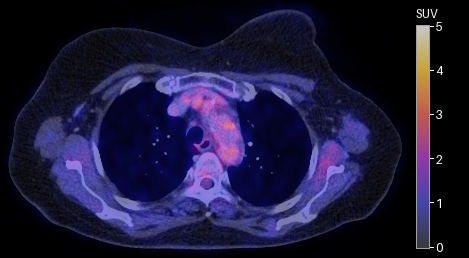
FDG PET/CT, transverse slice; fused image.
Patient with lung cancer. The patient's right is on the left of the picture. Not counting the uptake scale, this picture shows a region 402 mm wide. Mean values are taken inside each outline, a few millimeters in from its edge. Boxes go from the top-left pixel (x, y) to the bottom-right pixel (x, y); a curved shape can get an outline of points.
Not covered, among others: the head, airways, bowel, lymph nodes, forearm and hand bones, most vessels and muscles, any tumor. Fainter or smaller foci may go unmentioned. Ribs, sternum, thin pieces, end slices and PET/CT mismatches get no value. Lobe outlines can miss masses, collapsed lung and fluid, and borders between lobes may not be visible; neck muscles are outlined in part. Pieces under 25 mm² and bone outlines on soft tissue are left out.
Chest.
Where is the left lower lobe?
At (236, 188) to (269, 204).
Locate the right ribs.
At (120, 77) to (139, 93) and (94, 145) to (102, 175) and (185, 169) to (192, 181) and (116, 196) to (142, 209).
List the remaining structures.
Vertebrae (parts of two levels): (200, 153) to (218, 162) and (177, 160) to (233, 204); SUVmean about 1.2
Left ribs: (273, 88) to (292, 104) and (310, 146) to (316, 178) and (223, 173) to (228, 184) and (271, 196) to (299, 212)
Aorta: (208, 114) to (239, 162); SUVmean about 1.9
Left deep back muscles: (211, 200) to (236, 218); SUVmean about 1.1
Sternum: (175, 73) to (237, 96)
Left scapula: outline (330, 166) (342, 166) (343, 169) (328, 178) (325, 189) (311, 203) (310, 211) (315, 216) (308, 221) (290, 221) (277, 228) (278, 220) (298, 212) (324, 187)
Right upper lobe: (100, 85) to (196, 201); SUVmean about 0.5
Right scapula: outline (68, 160) (80, 163) (85, 184) (108, 206) (127, 213) (130, 224) (117, 217) (102, 218) (97, 215) (102, 210) (100, 200) (83, 185) (80, 173) (67, 167)
Right deep back muscles: (171, 199) to (201, 216); SUVmean about 0.8
Left upper lobe: (228, 93) to (310, 202); SUVmean about 0.4